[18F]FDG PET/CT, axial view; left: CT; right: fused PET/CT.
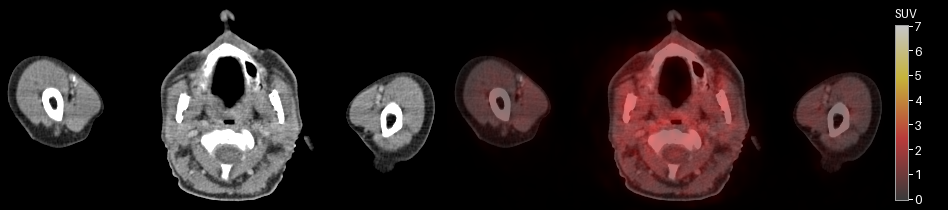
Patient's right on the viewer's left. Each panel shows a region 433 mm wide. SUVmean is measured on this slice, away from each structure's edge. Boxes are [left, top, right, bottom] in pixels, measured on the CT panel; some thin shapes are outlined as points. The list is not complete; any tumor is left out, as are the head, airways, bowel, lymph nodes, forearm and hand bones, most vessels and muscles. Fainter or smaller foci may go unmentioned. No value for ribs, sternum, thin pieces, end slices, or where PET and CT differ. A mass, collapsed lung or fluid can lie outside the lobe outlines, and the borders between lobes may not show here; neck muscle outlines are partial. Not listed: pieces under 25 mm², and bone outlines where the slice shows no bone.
Level of the upper cervical spine.
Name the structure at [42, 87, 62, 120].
Right humerus, SUVmean 0.5.
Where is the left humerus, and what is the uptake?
At [381, 102, 401, 137]; SUVmean 0.5.
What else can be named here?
Cervical vertebrae (parts of two levels): [242, 130, 253, 146] and [203, 130, 242, 151] and [222, 165, 229, 178]